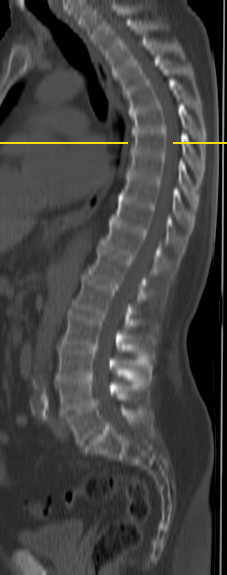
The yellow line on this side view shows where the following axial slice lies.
The line crosses the T7 vertebral body.
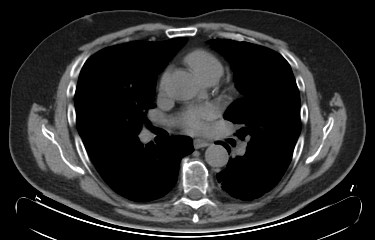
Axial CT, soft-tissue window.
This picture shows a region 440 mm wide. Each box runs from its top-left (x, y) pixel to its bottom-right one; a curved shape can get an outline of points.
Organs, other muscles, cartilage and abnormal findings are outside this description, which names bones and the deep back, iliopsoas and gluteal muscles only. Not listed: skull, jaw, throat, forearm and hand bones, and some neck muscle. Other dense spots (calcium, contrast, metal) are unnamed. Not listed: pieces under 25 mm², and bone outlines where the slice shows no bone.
Structures:
- Part of T6: (193, 215) to (197, 221)
- T7 vertebra: (183, 162) to (207, 193) and (175, 198) to (215, 207)
- Left 4th rib: (283, 53) to (297, 67)
- Left 5th rib: (297, 78) to (304, 91)
- Left 6th rib: (301, 106) to (307, 122)
- Left 7th rib: (293, 138) to (303, 164)
- Right 4th rib: (71, 59) to (84, 76)
- Right 5th rib: (67, 85) to (74, 96)
- Right 6th rib: (68, 108) to (75, 125)
- Right 7th rib: (76, 139) to (90, 173)
- Sternum: (166, 27) to (196, 37)
- Left scapula: (306, 119) to (333, 162)
- Right scapula: (42, 126) to (82, 173)
- Left deep back muscles: (200, 207) to (228, 219)
- Right deep back muscles: (160, 205) to (190, 218)